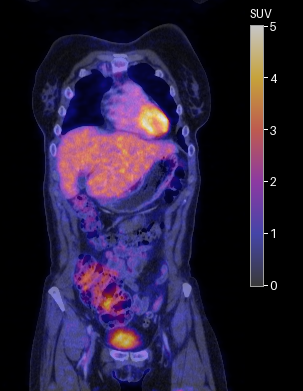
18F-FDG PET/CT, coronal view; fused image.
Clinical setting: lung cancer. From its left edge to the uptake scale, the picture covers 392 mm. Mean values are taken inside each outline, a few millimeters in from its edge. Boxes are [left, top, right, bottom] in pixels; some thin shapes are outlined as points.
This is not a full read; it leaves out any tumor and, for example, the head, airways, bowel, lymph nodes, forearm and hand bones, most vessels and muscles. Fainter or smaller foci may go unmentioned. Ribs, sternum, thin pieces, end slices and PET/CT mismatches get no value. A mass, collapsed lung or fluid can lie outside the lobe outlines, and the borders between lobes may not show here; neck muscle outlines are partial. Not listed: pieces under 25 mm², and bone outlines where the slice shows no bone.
The plane lies in the front part of the trunk.
Bladder [112, 333, 137, 347]: SUV up to 4.7 here. Gallbladder, [77, 172, 86, 188], mean SUV 1.0. Liver, [55, 126, 176, 199], mean SUV 2.7. Lower lobe of the left lung at [179, 136, 185, 149]. Middle lobe of the right lung, [62, 86, 105, 132], mean SUV 0.4. Upper lobe of the left lung, outline 142,63 148,65 153,72 152,75 162,79 167,86 168,94 175,104 176,122 170,122 160,104 130,77 128,73 130,68, mean SUV 0.4. Upper lobe of the right lung: [76, 72, 110, 88]. Stomach with its contents, outline 167,153 174,153 176,156 176,167 167,184 155,199 132,212 116,212 100,203 99,198 110,198 111,196 117,196 136,189 147,168, mean SUV 0.7. Heart muscle [144, 104, 169, 133]: peak above the display maximum of SUV 5. Left ventricle, [152, 114, 165, 130], mean SUV 3.6. The right ventricle is at [109, 83, 155, 137], mean SUV 2.0. Left external iliac or femoral artery at [163, 332, 166, 343]. The right external iliac or femoral artery is at [87, 325, 90, 333]. The right external iliac or femoral vein is at [88, 332, 95, 354]. The right gluteus minimus is at [52, 301, 56, 311]. Left iliopsoas muscle [173, 303, 185, 342]: mean SUV 0.8. Right iliopsoas muscle, [65, 306, 86, 359], mean SUV 0.8. Left pubic bone near the pubic tubercle [130, 350, 146, 361]: mean SUV 1.1. Left iliac bone: [182, 282, 190, 296]. Right iliac bone, [48, 286, 63, 311], mean SUV 0.8. Right pubic bone near the pubic tubercle [110, 350, 127, 360]: mean SUV 1.2. Sternum: [112, 54, 126, 71]. The right ribs are at [79, 69, 83, 75] and [65, 87, 73, 97] and [59, 106, 65, 114] and [54, 124, 61, 134] and [50, 143, 54, 154]. Left ribs at [156, 70, 162, 77] and [169, 86, 174, 95] and [176, 104, 181, 114] and [182, 125, 188, 135] and [188, 144, 193, 154].
Increased uptake in or close to the bladder lies at [116, 334, 129, 344]; SUV up to 4.7 here.